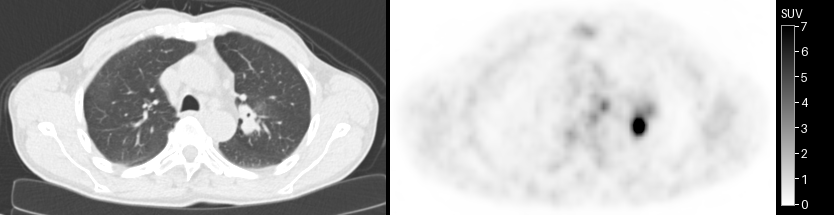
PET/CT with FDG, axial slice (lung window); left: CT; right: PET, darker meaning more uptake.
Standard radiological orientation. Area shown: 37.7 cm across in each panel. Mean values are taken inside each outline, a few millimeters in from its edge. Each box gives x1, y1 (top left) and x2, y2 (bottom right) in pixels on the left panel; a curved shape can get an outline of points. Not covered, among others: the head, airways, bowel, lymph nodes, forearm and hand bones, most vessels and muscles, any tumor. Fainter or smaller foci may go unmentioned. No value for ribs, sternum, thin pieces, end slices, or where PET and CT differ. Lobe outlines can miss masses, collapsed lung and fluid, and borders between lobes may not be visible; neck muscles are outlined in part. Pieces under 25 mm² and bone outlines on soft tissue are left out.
Thoracic level.
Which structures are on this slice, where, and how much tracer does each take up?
The left lower lobe is at x1=219 y1=141 x2=281 y2=168. Right lower lobe at x1=133 y1=143 x2=166 y2=165. Left upper lobe x1=213 y1=32 x2=309 y2=159: SUVmean about 0.4. The right upper lobe is at x1=84 y1=37 x2=195 y2=165, SUVmean about 0.5. Aorta, x1=179 y1=55 x2=214 y2=90 and x1=205 y1=111 x2=235 y2=140, SUVmean about 0.9. Left deep back muscles x1=195 y1=169 x2=228 y2=188: SUVmean about 0.5. The right deep back muscles are at x1=156 y1=168 x2=184 y2=188, SUVmean about 0.5. Left scapula at outline 340,123 349,125 347,132 330,142 322,157 294,182 290,191 282,191 321,155 333,131. Right scapula at outline 42,122 52,124 66,153 78,165 86,169 98,184 105,187 105,190 96,190 89,175 69,159 56,139 39,129 38,125. Sternum: x1=177 y1=22 x2=211 y2=39. The vertebrae (parts of two levels) are at x1=181 y1=117 x2=206 y2=136 and outline 179,121 180,131 185,137 203,141 204,153 221,169 221,173 212,170 204,160 196,159 199,149 189,142 180,151 183,162 156,173 155,169 162,161 176,151 173,134 and x1=185 y1=163 x2=198 y2=177. Right ribs at x1=76 y1=89 x2=81 y2=120 and x1=79 y1=131 x2=89 y2=151 and outline 169,138 173,142 172,151 151,171 125,176 125,172 129,169 137,168 160,154 167,146 and x1=95 y1=158 x2=112 y2=171. Left ribs: x1=299 y1=66 x2=315 y2=93 and x1=307 y1=115 x2=318 y2=144 and outline 209,140 217,153 226,161 255,176 225,174 223,168 207,152 206,144 and x1=275 y1=155 x2=297 y2=173.
There is a focus of increased uptake in the left lung field, in or next to the left upper lobe (peak over SUV 7, where the scale ends), at x1=240 y1=105 x2=262 y2=137. There is a focus of increased uptake in the chest, left of the midline, next to the aorta (peak SUV 4.0 in this picture), at x1=209 y1=100 x2=218 y2=109.